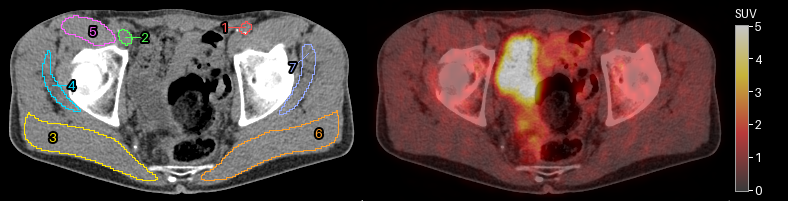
PET/CT with FDG, axial view; left: CT; right: fused PET/CT.
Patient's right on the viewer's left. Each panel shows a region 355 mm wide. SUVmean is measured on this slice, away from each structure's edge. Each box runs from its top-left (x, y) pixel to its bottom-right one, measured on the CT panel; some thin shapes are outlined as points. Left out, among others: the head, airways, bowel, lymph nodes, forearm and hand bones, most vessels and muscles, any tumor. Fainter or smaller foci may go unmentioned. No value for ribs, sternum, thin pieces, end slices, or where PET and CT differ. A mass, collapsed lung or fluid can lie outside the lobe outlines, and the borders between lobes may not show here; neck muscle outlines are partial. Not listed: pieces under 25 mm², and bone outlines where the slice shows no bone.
The slice passes through the pelvis.
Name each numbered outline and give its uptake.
1: left external iliac or femoral artery
2: right external iliac or femoral vein
3: right gluteus maximus, SUVmean about 0.6
4: right gluteus minimus, SUVmean about 0.9
5: right iliopsoas, SUVmean about 0.8
6: left gluteus maximus, SUVmean about 0.6
7: left gluteus minimus, SUVmean about 0.8
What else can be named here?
Urinary bladder: (128, 73) to (155, 102); peak over SUV 5, where the scale ends
Right external iliac or femoral artery: (108, 21) to (118, 31)
Left external iliac or femoral vein: (228, 32) to (241, 53)
Left gluteus medius: (284, 49) to (341, 126); SUVmean about 0.8
Right gluteus medius: (15, 50) to (58, 122); SUVmean about 0.7
Left iliopsoas: (242, 18) to (298, 48); SUVmean about 0.8
Left ilium and acetabulum: (233, 44) to (292, 125); SUVmean about 1.4
Right ilium and acetabulum: (71, 44) to (127, 125); SUVmean about 1.3
Sacrum: (150, 166) to (211, 180)
Right femur: (67, 63) to (103, 92)
Increased uptake in or close to the urinary bladder lies at (131, 39) to (169, 99); peak over SUV 5, where the scale ends.